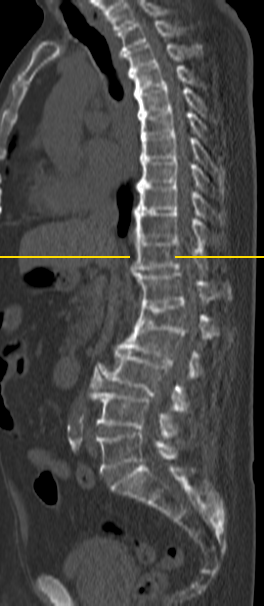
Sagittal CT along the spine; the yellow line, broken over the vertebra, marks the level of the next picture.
Level: T11.
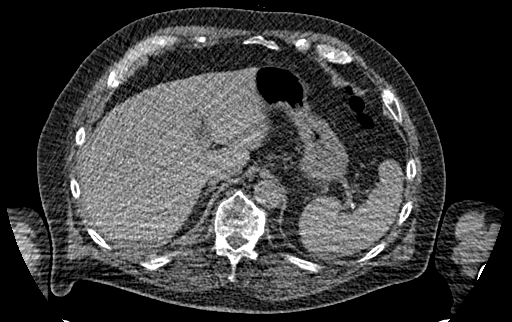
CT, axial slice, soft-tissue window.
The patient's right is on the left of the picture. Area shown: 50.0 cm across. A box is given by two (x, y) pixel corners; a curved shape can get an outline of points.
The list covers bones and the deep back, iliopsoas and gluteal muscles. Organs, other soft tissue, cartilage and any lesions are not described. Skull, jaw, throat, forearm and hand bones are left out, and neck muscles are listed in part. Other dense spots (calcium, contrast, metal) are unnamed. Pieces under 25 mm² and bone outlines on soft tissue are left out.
Labeled structures:
- T11 vertebra: (215, 193)-(264, 268)
- Left 7th rib: (383, 91)-(400, 120)
- Left 8th rib: (408, 160)-(414, 177)
- Left 9th rib: (400, 201)-(411, 222)
- Left 10th rib: (363, 243)-(384, 259)
- Left 11th rib: (289, 258)-(319, 270)
- Right 7th rib: (109, 69)-(120, 85)
- Right 8th rib: (77, 128)-(83, 144)
- Right 9th rib: (71, 178)-(79, 196)
- Right 10th rib: (87, 229)-(106, 247)
- Right 11th rib: (140, 258)-(166, 268)
- Left deep back muscles: (240, 258)-(313, 296)
- Right deep back muscles: (167, 255)-(225, 287)